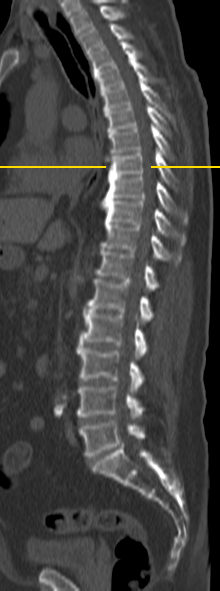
The yellow line on this side view shows where the following axial slice lies.
Level: T8.
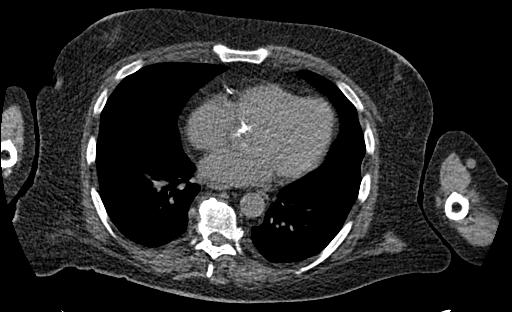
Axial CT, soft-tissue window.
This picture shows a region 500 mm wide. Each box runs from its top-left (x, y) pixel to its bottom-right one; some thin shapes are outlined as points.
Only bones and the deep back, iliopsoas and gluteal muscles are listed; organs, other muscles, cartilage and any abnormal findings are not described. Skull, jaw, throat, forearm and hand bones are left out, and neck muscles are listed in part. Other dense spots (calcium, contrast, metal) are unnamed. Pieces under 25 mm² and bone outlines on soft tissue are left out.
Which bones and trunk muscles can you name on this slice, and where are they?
Part of T7 at (206, 263) to (213, 276). T8: (195, 198) to (237, 257). The left rib 5 is at (338, 84) to (362, 109). Left rib 6 at (365, 129) to (373, 152). Left rib 7 at (358, 177) to (368, 202). The left rib 8 is at outline (346, 224) (350, 224) (347, 234) (330, 254) (310, 268) (295, 273) (314, 263). Right rib 5: (115, 61) to (139, 77). The right rib 6 is at (94, 92) to (105, 112). The right rib 7 is at (87, 138) to (94, 163). Right rib 8: (92, 189) to (114, 236). Sternum: (220, 47) to (264, 62). The left humerus is at (445, 192) to (468, 219). Right humerus at (1, 140) to (16, 167). Left paraspinal muscles: (217, 257) to (260, 282). Right paraspinal muscles: (163, 252) to (207, 273).